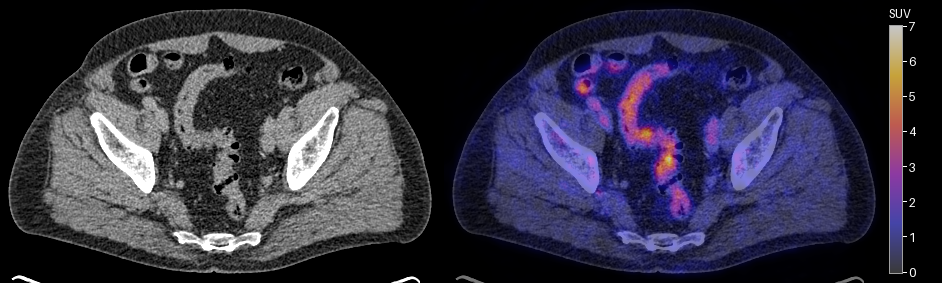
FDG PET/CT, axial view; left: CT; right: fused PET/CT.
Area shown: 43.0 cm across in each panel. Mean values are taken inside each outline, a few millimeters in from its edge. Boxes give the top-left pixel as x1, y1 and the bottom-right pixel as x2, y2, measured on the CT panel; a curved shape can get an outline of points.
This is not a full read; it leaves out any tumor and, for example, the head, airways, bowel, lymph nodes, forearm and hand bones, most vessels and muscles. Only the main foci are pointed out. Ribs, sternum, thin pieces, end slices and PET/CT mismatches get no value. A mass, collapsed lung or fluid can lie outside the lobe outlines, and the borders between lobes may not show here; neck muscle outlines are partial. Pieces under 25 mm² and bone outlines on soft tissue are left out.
Pelvis.
| Structure | Location | Uptake |
|---|---|---|
| left iliac artery | x1=264 y1=115 x2=274 y2=130 | - |
| right external iliac artery | x1=142 y1=97 x2=155 y2=108 | - |
| left external iliac vein | x1=261 y1=131 x2=274 y2=151 | - |
| right iliac vein | x1=155 y1=108 x2=168 y2=131 | - |
| left gluteus maximus | x1=261 y1=186 x2=400 y2=256 | SUVmean 0.6 |
| right gluteus maximus | x1=48 y1=192 x2=177 y2=255 | SUVmean 0.6 |
| left gluteus medius | x1=306 y1=114 x2=394 y2=201 | SUVmean 0.8 |
| right gluteus medius | x1=52 y1=123 x2=120 y2=198 | SUVmean 0.9 |
| left gluteus minimus | outline 350,109 360,114 354,142 345,158 323,178 315,179 335,148 342,119 | SUVmean 1.0 |
| right gluteus minimus | outline 73,112 83,115 98,147 129,177 131,185 105,171 68,130 68,115 | SUVmean 0.9 |
| left iliopsoas | x1=273 y1=83 x2=346 y2=145 | SUVmean 1.0 |
| right iliopsoas | x1=87 y1=94 x2=158 y2=147 | SUVmean 0.9 |
| left ilium | x1=287 y1=106 x2=337 y2=188 | SUVmean 1.3 |
| right ilium | x1=90 y1=112 x2=154 y2=191 | SUVmean 1.5 |
| sacrum | x1=175 y1=231 x2=260 y2=250 | SUVmean 1.0 |
There is also increased uptake at x1=180 y1=92 x2=191 y2=115 and x1=192 y1=129 x2=207 y2=139 (brightest of these: peak SUV 5.4 in this picture), outside the named organs. Uptake is also increased at x1=214 y1=151 x2=228 y2=172 (peak SUV 6.7 in this picture).